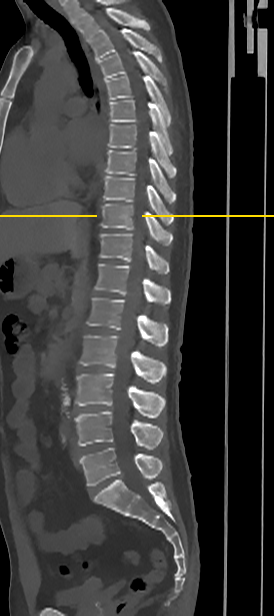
Sagittal CT along the spine; the yellow line, broken over the vertebra, marks the level of the next picture.
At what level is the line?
Level: T10.
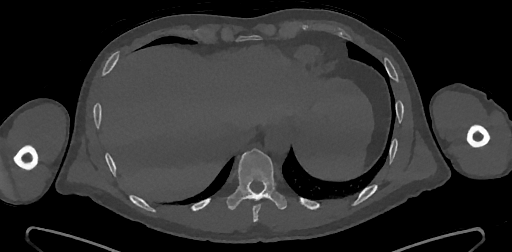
Axial CT, bone window.
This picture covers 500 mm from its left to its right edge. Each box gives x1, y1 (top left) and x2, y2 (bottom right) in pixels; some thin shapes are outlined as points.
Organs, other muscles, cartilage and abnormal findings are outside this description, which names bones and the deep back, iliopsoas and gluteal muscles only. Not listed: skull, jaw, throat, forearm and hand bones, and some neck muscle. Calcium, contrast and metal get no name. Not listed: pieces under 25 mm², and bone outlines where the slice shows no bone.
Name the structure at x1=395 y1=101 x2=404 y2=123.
Left rib 7.
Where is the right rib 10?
At x1=190 y1=198 x2=210 y2=211.
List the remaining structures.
Right rib 6: x1=101 y1=52 x2=119 y2=75
Left rib 9: x1=352 y1=186 x2=376 y2=205
Right rib 7: x1=94 y1=104 x2=100 y2=128
Sternum: x1=247 y1=35 x2=259 y2=39
Part of T9: x1=252 y1=206 x2=258 y2=222
Right rib 9: x1=129 y1=195 x2=156 y2=211
Right rib 8: x1=106 y1=153 x2=116 y2=175
Right paraspinal muscles: x1=192 y1=202 x2=251 y2=228
Left humerus: x1=467 y1=124 x2=490 y2=148
Right humerus: x1=14 y1=144 x2=37 y2=171
Left rib 10: x1=299 y1=198 x2=321 y2=209
Left rib 6: x1=385 y1=58 x2=397 y2=81
Left paraspinal muscles: x1=260 y1=202 x2=323 y2=228
T10: x1=227 y1=149 x2=286 y2=209
Left rib 5: x1=337 y1=27 x2=350 y2=40
Left rib 8: x1=389 y1=139 x2=397 y2=163